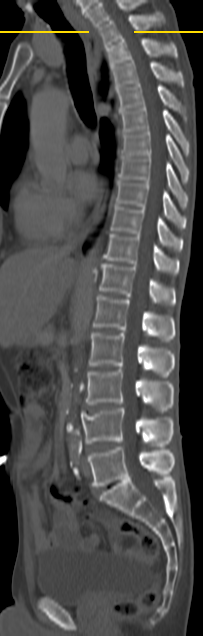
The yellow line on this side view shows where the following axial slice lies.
The line crosses the T2 vertebral body.
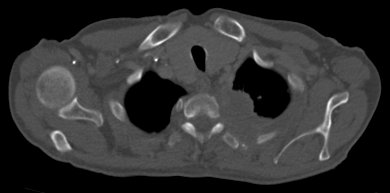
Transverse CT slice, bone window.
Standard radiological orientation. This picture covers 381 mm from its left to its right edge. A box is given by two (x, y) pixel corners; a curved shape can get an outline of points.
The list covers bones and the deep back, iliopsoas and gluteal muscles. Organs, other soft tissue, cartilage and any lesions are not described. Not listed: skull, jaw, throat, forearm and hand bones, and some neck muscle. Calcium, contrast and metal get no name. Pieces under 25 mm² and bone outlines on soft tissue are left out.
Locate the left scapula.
Outline (341, 92) (347, 92) (348, 99) (332, 111) (327, 143) (329, 156) (319, 159) (324, 141) (319, 133) (314, 132) (310, 139) (304, 135) (290, 143) (275, 161) (290, 141) (323, 119) (329, 98).
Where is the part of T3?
At (223, 133)-(237, 147) and (169, 133)-(178, 143) and (213, 123)-(222, 127).
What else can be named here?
Left 1st rib: (253, 51)-(272, 67)
T2 vertebra: (184, 94)-(218, 118) and (181, 123)-(222, 143)
Right 2nd rib: (110, 102)-(125, 119) and (176, 101)-(182, 109)
Left deep back muscles: (207, 139)-(232, 163)
Left 3rd rib: (258, 133)-(274, 143)
Right deep back muscles: (166, 136)-(197, 161)
Right humerus: (36, 65)-(76, 110)
Right scapula: (54, 96)-(102, 124) and (49, 130)-(71, 151)
Left clavicle: (215, 17)-(246, 41)
Right clavicle: (139, 23)-(180, 51)
Left 2nd rib: (287, 74)-(303, 92)
Right 1st rib: (127, 70)-(142, 84)